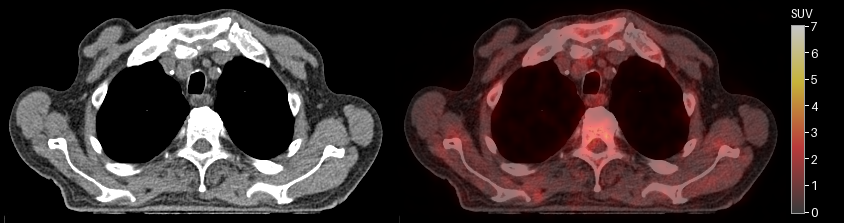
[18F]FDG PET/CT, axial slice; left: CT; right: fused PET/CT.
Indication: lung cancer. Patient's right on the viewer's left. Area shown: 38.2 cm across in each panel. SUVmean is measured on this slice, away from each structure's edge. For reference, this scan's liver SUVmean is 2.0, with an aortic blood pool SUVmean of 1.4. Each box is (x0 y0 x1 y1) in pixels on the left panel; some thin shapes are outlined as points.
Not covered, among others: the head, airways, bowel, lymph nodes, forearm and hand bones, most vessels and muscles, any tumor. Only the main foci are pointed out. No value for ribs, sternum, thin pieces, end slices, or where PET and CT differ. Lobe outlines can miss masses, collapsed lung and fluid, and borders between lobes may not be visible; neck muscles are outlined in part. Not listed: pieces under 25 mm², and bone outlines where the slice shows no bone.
Chest.
Outlined structures:
Left upper lobe: (215 58 293 158); SUVmean 0.3, well below the liver
Right upper lobe: (98 61 188 161); SUVmean 0.4, well below the liver
Left deep back muscles: (207 161 239 186); SUVmean 0.8
Right deep back muscles: (163 161 197 188); SUVmean 0.8
Left clavicle: (213 39 230 50)
Right clavicle: (174 44 196 57)
Left scapula: outline 329,145 342,149 343,155 325,158 311,174 293,183 286,190 289,201 279,202 261,190 248,194 256,183 283,185 304,175 318,164 and (273 166 278 172); SUVmean 1.2
Right scapula: outline 57,138 62,138 65,141 69,161 77,170 107,188 127,190 133,199 127,196 121,196 105,201 100,200 98,198 101,194 100,188 94,182 76,171 70,165 64,152 61,149 51,148 49,146 49,140; SUVmean 1.0
Sternum: (164 18 230 44)
Vertebrae (parts of two levels): (192 107 219 117) and (177 116 231 181); SUVmean 2.3
Right ribs: (127 35 160 66) and (92 85 106 108) and (177 132 182 140) and (90 138 100 152) and (107 164 139 174)
Left ribs: (240 34 268 66) and (288 95 299 115) and (288 139 299 155) and (254 159 280 172)